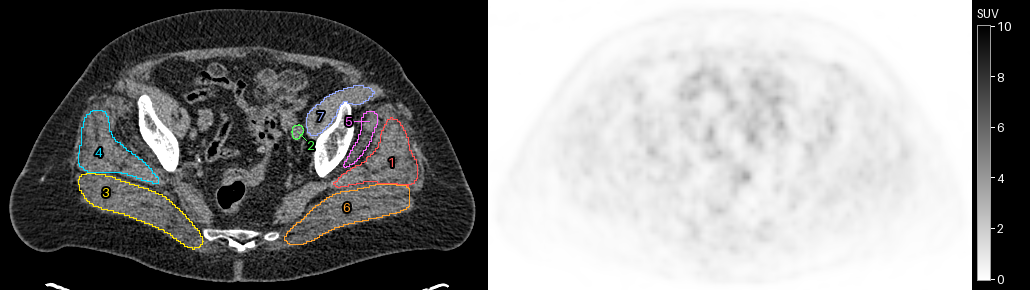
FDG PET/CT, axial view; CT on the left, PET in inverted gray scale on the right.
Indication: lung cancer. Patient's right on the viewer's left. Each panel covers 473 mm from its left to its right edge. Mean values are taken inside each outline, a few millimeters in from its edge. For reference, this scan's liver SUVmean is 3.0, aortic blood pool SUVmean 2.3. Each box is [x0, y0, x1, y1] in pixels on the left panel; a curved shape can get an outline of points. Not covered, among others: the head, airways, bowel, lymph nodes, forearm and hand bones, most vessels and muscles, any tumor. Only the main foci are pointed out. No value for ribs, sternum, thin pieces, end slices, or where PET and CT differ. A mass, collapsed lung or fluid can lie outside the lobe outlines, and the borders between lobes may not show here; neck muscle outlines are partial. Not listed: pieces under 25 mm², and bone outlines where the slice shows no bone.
Pelvic level.
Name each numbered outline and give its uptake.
1: left gluteus medius, SUVmean about 0.9
2: left external iliac vein
3: right gluteus maximus, SUVmean about 0.7
4: right gluteus medius, SUVmean about 0.9
5: left gluteus minimus, SUVmean about 0.7
6: left gluteus maximus, SUVmean about 0.7
7: left iliopsoas, SUVmean about 1.0
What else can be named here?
Left external iliac artery: [290, 115, 298, 125]
Right external iliac artery: [190, 127, 195, 138]
Right external iliac vein: [199, 119, 208, 130]
Right gluteus minimus: outline 116,101 122,101 131,110 135,126 151,148 154,161 138,152 124,138 112,110; SUVmean about 0.8
Right iliopsoas: outline 133,82 151,85 169,94 185,111 188,119 185,129 177,135 173,133 159,118 148,96 129,93 127,85; SUVmean about 0.9
Left hip bone: [315, 102, 352, 176]; SUVmean about 1.4
Right hip bone: [138, 96, 177, 170]; SUVmean about 1.4
Sacrum: [204, 230, 259, 250] and [264, 233, 279, 240]; SUVmean about 0.9